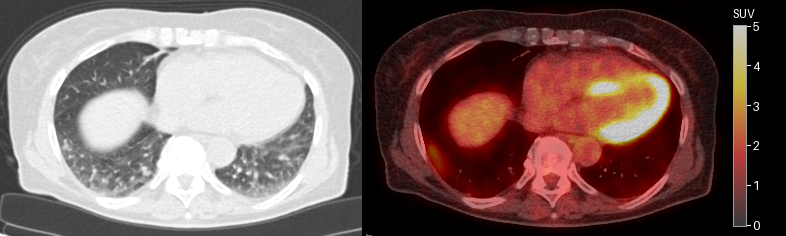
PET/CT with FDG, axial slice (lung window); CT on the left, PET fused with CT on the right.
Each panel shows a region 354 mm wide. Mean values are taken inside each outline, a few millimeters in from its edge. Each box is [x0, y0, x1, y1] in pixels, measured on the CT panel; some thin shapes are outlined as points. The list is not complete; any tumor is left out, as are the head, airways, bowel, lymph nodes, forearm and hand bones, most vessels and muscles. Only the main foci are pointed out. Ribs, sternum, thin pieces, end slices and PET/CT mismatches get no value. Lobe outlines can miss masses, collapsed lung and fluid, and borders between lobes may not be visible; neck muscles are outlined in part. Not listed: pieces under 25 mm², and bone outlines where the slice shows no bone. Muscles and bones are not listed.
Level of the lung bases and upper abdomen.
| Structure | Location | Uptake |
|---|---|---|
| liver | [85, 95, 141, 140] | mean SUV 2.5 |
| lower lobe of the left lung | [215, 135, 309, 197] | mean SUV 1.0 |
| lower lobe of the right lung | [53, 106, 171, 197] | mean SUV 0.9 |
| middle lobe of the right lung | [53, 41, 175, 116] | mean SUV 0.5 |
| upper lobe of the left lung | [278, 84, 314, 146] | mean SUV 0.8 |
| heart muscle | outline 273,72 297,78 303,90 302,105 294,119 272,136 254,142 239,139 235,130 258,132 286,115 295,102 295,86 279,77 251,88 218,94 215,90 230,81 | above the display maximum of SUV 5 |
| left atrium | [187, 103, 232, 129] | mean SUV 2.0 |
| right atrium | [156, 61, 206, 122] | mean SUV 1.9 |
| left ventricle | [218, 78, 295, 131] | mean SUV 3.0 |
| right ventricle | [186, 54, 278, 88] | mean SUV 1.8 |
| aorta | [207, 138, 235, 166] | mean SUV 1.9 |
| IVC | [161, 114, 178, 126] | - |